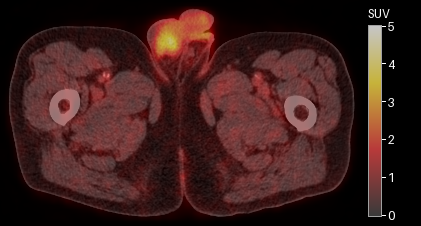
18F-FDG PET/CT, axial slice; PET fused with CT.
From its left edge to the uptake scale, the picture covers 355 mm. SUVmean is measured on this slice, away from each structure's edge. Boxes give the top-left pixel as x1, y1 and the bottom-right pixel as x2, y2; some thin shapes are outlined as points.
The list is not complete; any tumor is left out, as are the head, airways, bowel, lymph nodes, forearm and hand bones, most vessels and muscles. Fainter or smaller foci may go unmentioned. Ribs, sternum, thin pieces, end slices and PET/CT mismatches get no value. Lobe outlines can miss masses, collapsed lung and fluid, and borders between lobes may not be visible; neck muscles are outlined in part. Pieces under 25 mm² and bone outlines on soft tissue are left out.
Level of the upper thighs, below the pelvic bones.
Left gluteus maximus, x1=235 y1=141 x2=321 y2=197, mean SUV 0.6. Right gluteus maximus x1=45 y1=146 x2=130 y2=197: mean SUV 0.6. Left femur x1=284 y1=95 x2=316 y2=130: mean SUV 0.7. The right femur is at x1=49 y1=88 x2=79 y2=124, mean SUV 0.8.